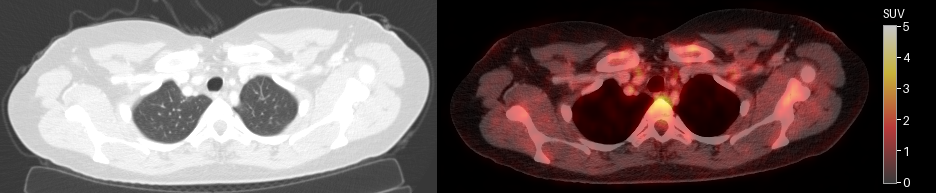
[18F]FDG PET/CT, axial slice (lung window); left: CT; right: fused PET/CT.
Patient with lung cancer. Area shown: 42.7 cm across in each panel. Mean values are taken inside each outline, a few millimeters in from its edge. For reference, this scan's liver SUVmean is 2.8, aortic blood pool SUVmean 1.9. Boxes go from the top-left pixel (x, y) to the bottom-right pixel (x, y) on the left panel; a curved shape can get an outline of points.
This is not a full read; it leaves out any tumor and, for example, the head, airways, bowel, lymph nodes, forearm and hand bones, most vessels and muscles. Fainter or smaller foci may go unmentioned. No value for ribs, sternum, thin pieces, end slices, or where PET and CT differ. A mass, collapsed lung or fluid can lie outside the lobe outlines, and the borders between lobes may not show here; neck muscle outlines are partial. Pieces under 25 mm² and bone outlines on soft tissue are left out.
Level of the thoracic inlet.
Outlined structures:
Left upper lobe: (234, 75) to (297, 136); SUVmean 0.5, well below the liver
Right upper lobe: (133, 80) to (210, 143); SUVmean 0.5, well below the liver
Left deep back muscles: (225, 141) to (250, 159); SUVmean 0.8
Right deep back muscles: (190, 140) to (217, 159); SUVmean 0.7
Left clavicle: (229, 45) to (273, 62); SUVmean 1.8
Right clavicle: (154, 52) to (197, 72); SUVmean 1.6
Left humerus: (355, 65) to (375, 85)
Left scapula: outline (351, 78) (366, 86) (368, 95) (351, 107) (353, 119) (345, 131) (346, 142) (331, 146) (339, 133) (339, 124) (335, 121) (321, 124) (305, 135) (331, 113); SUVmean 1.9
Right scapula: outline (73, 105) (81, 106) (99, 131) (138, 143) (139, 149) (120, 141) (106, 141) (101, 150) (107, 162) (95, 160) (94, 147) (85, 127) (66, 117) (66, 111); SUVmean 1.5
Vertebrae (parts of two levels): (204, 100) to (232, 117) and outline (228, 117) (232, 118) (233, 128) (249, 142) (244, 143) (233, 137) (219, 140) (208, 136) (198, 145) (191, 143) (196, 135) (207, 128) (208, 120) (213, 120) (213, 131) (221, 137) (228, 128) (227, 121) (222, 118)
Right ribs: (141, 80) to (161, 94) and (121, 106) to (130, 120) and (185, 119) to (205, 140) and (141, 140) to (183, 150)
Left ribs: (273, 77) to (294, 89) and (299, 103) to (306, 114) and outline (235, 117) (254, 135) (260, 137) (286, 137) (275, 143) (262, 142) (251, 138) (236, 126)